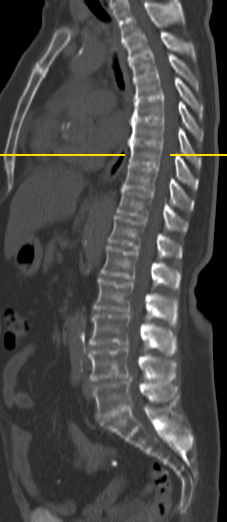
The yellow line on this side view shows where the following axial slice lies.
Level: T9.
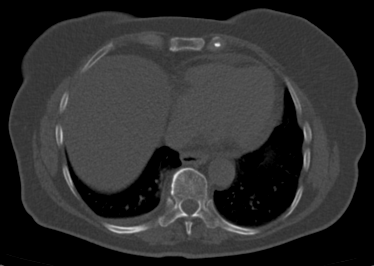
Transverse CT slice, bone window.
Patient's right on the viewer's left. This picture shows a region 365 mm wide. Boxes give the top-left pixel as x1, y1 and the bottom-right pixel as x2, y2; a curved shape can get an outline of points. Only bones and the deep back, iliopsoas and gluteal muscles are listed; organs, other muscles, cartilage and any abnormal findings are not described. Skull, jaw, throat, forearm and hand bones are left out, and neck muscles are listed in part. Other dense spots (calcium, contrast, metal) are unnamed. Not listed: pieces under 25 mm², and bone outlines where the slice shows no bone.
Anatomy:
Part of T8: x1=185 y1=220 x2=192 y2=233
T9 vertebra: x1=161 y1=168 x2=215 y2=227
Left 5th rib: x1=287 y1=80 x2=301 y2=112
Left 6th rib: x1=304 y1=125 x2=310 y2=142
Left 7th rib: x1=304 y1=150 x2=309 y2=170
Left 8th rib: x1=284 y1=186 x2=301 y2=218
Left 9th rib: outline 209,199 215,212 226,222 256,232 243,234 219,226 207,206
Right 5th rib: x1=80 y1=45 x2=110 y2=72
Right 6th rib: x1=60 y1=93 x2=67 y2=113
Right 7th rib: x1=56 y1=126 x2=63 y2=147
Right 8th rib: x1=64 y1=166 x2=78 y2=198
Right 9th rib: outline 167,198 172,201 172,205 161,215 156,226 129,233 114,232 105,226 106,223 114,227 133,227 153,221 165,210
Sternum: x1=170 y1=38 x2=204 y2=50
Left deep back muscles: x1=193 y1=222 x2=226 y2=241
Right deep back muscles: x1=147 y1=222 x2=184 y2=241